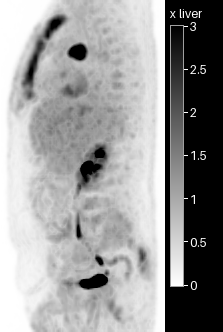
FDG PET of the trunk, maximum intensity projection, lateral view, front of the body on the left, shoulders to thighs, in inverted gray scale.
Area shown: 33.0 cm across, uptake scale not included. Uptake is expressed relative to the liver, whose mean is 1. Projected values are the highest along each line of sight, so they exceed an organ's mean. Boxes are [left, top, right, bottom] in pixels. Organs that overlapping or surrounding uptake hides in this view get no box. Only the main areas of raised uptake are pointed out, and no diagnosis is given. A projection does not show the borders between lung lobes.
Organs that stand out:
- Liver: [28, 85, 126, 180]; projected value about 1.2 x the liver's mean
- Urinary bladder: [66, 274, 108, 290]; peak above 3 times the liver's mean, the top of the scale
- Kidney region: [73, 136, 115, 197]; peak above 3 times the liver's mean, the top of the scale
There is a focus of increased uptake at the level of the chest (peak above 3 times the liver's mean, the top of the scale), at [66, 42, 88, 62]. A focus of increased uptake lies at the level of the chest, at [41, 14, 67, 40]; peak above 3 times the liver's mean, the top of the scale. Increased uptake at the level of the chest covers [21, 34, 43, 87] (peak above 3 times the liver's mean, the top of the scale).
Further areas of uptake project over the abdomen or pelvis at [75, 219, 82, 240] and [94, 254, 104, 265]; highest among them: peak above 3 times the liver's mean, the top of the scale.